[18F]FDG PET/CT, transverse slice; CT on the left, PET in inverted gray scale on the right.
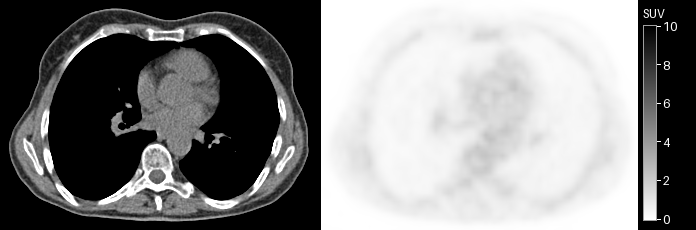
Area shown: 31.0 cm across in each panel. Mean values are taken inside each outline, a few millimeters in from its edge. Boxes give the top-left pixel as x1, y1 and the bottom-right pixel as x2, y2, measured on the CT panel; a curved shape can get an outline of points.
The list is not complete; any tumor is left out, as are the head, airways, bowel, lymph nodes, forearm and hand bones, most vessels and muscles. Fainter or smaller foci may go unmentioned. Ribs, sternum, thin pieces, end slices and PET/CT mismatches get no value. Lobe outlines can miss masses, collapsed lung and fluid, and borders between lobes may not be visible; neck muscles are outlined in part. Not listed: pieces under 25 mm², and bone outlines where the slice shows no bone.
The slice passes through the chest.
The left lower lobe is at x1=180 y1=116 x2=279 y2=200, SUVmean 0.5. Right lower lobe x1=49 y1=107 x2=156 y2=198 and x1=124 y1=113 x2=140 y2=124: SUVmean 0.4. The right middle lobe is at x1=50 y1=42 x2=177 y2=117, SUVmean 0.4. Left upper lobe, x1=181 y1=35 x2=278 y2=130, SUVmean 0.3. The right upper lobe is at x1=90 y1=35 x2=148 y2=49. The myocardium is at x1=192 y1=81 x2=216 y2=103. Left atrium, x1=146 y1=102 x2=203 y2=132, SUVmean 1.5. Right atrium, x1=135 y1=68 x2=156 y2=104, SUVmean 1.3. Right ventricle, x1=166 y1=51 x2=209 y2=83, SUVmean 1.3. Aorta, x1=157 y1=76 x2=186 y2=104 and x1=167 y1=133 x2=191 y2=157, SUVmean 1.6. Left deep back muscles x1=163 y1=193 x2=199 y2=211: SUVmean 0.7. Right deep back muscles, x1=121 y1=193 x2=152 y2=209, SUVmean 0.8. Left scapula: x1=276 y1=147 x2=293 y2=171. Right scapula at x1=24 y1=141 x2=42 y2=173. The sternum is at x1=149 y1=30 x2=182 y2=40. The vertebrae (parts of two levels) are at outline 155,144 168,151 172,165 169,174 173,181 188,188 188,197 169,187 158,191 146,186 127,195 143,177 143,151 and x1=155 y1=195 x2=160 y2=207, SUVmean 1.8. The right ribs are at x1=66 y1=30 x2=105 y2=66 and x1=41 y1=111 x2=48 y2=137 and x1=44 y1=150 x2=52 y2=172 and x1=100 y1=170 x2=141 y2=203 and x1=56 y1=184 x2=77 y2=204. The left ribs are at x1=224 y1=30 x2=265 y2=66 and x1=278 y1=99 x2=285 y2=120 and x1=272 y1=136 x2=280 y2=157 and x1=249 y1=168 x2=268 y2=195 and x1=186 y1=184 x2=192 y2=191 and x1=203 y1=198 x2=236 y2=207.